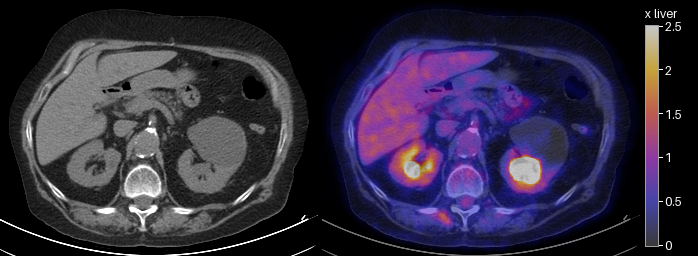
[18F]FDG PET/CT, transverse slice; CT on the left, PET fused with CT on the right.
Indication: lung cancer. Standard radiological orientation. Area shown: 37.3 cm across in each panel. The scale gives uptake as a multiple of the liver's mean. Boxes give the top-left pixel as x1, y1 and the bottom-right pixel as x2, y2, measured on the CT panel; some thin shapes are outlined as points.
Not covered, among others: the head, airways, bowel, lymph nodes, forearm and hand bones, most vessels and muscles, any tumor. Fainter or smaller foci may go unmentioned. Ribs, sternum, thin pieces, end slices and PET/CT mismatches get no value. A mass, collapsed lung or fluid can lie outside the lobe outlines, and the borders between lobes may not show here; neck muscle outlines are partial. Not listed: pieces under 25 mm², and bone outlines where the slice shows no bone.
Abdominal level.
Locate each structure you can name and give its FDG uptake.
Left kidney, x1=178 y1=134 x2=245 y2=192, about 1.2 x liver. The right kidney is at x1=67 y1=139 x2=120 y2=186, about 1.5 x liver. Liver, outline 138,51 175,51 176,54 157,67 103,86 101,99 92,105 95,113 106,118 103,131 48,163 41,164 36,154 36,123 45,102 59,84 70,76 80,61 91,54 97,54 97,64 103,56, mean uptake on this slice 1.1 times the whole liver's mean. Pancreas at x1=125 y1=91 x2=181 y2=118. Stomach with its contents, x1=130 y1=68 x2=195 y2=92, about 0.6 x liver. Aorta, x1=135 y1=130 x2=158 y2=155, about 0.8 x liver. IVC x1=113 y1=120 x2=134 y2=136: about 0.8 x liver. Portal or splenic vein at outline 146,100 154,100 165,105 170,111 174,122 168,122 162,111 154,106 141,110 140,105. Left paraspinal muscles, x1=149 y1=211 x2=204 y2=233, about 0.5 x liver. Right paraspinal muscles, x1=77 y1=212 x2=136 y2=230, about 0.7 x liver. Vertebrae (parts of two levels), x1=125 y1=165 x2=160 y2=197 and x1=130 y1=207 x2=155 y2=230, about 0.8 x liver. Right ribs at x1=26 y1=121 x2=30 y2=142 and x1=48 y1=182 x2=64 y2=198 and x1=96 y1=208 x2=114 y2=213. The left ribs are at x1=278 y1=127 x2=286 y2=151 and x1=234 y1=186 x2=253 y2=203 and x1=174 y1=208 x2=193 y2=213.
Increased uptake in or close to the left kidney lies at x1=187 y1=157 x2=218 y2=183; peak above the display maximum of 2.5 x liver. On PET there is increased uptake at x1=81 y1=149 x2=109 y2=178, in or next to the right kidney (peak above the display maximum of 2.5 x liver).